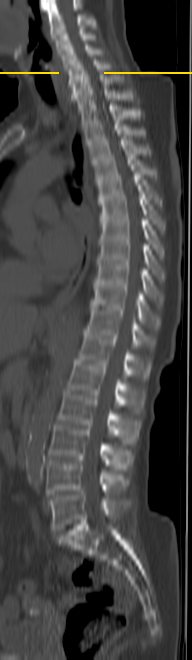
Sagittal CT along the spine; the yellow line, broken over the vertebra, marks the level of the next picture.
The slice is at C5.
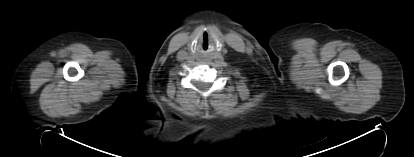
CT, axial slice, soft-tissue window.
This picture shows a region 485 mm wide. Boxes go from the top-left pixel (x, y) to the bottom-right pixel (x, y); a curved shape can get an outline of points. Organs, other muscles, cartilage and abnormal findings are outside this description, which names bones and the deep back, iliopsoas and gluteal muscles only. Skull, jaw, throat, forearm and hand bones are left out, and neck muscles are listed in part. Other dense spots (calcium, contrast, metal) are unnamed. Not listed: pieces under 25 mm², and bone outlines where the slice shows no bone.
Structures:
- C5 vertebra: (180, 65) to (215, 89) and (203, 89) to (212, 95)
- Part of C6: (212, 77) to (227, 88)
- Left humerus: (328, 61) to (349, 84)
- Right humerus: (63, 62) to (82, 80)
- Left deep back muscles (part): (210, 93) to (231, 110)
- Right deep back muscles (part): (178, 91) to (196, 107)